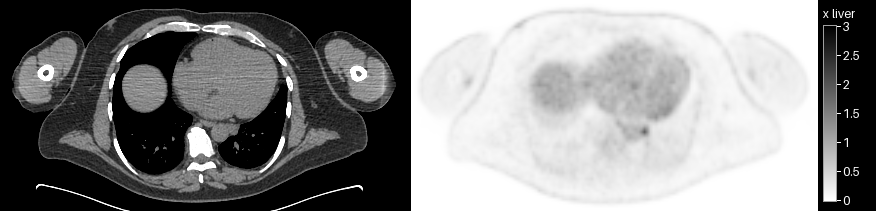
[18F]FDG PET/CT, axial slice; CT on the left, PET in inverted gray scale on the right.
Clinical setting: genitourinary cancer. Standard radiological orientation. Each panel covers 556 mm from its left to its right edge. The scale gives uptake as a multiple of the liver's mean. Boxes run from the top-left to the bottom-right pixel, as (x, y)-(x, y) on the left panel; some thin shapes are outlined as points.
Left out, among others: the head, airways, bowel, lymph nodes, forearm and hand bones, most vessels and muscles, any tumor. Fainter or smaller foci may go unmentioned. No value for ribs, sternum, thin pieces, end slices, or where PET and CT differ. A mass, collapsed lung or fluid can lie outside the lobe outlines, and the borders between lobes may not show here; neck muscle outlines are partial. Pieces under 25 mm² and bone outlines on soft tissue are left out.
Level of the lung bases and upper abdomen.
Liver, (124, 68)-(162, 110), mean uptake on this slice 0.9 times the whole liver's mean. Left lower lobe, (218, 120)-(281, 168), mean uptake 0.3 times the liver's. Right lower lobe (112, 82)-(191, 173): mean uptake 0.3 times the liver's. Right middle lobe (114, 33)-(195, 93): mean uptake 0.2 times the liver's. Left upper lobe (254, 84)-(286, 128): mean uptake 0.2 times the liver's. The myocardium is at outline (254, 51) (268, 55) (274, 62) (277, 74) (275, 89) (268, 105) (259, 114) (240, 117) (237, 112) (252, 110) (262, 101) (269, 88) (271, 80) (269, 63) (261, 57) (251, 58) (243, 62) (234, 75) (221, 81) (217, 89) (215, 82) (233, 61), mean uptake 0.8 times the liver's. The left atrium is at (202, 92)-(235, 117), mean uptake 0.8 times the liver's. The right atrium is at (173, 62)-(212, 109), mean uptake 0.8 times the liver's. Left ventricle, (218, 58)-(270, 111), mean uptake 0.9 times the liver's. Right ventricle, (192, 38)-(253, 82), mean uptake 0.8 times the liver's. The aorta is at (211, 124)-(227, 142), mean uptake 0.8 times the liver's. Left deep back muscles, (205, 170)-(239, 182), mean uptake 0.2 times the liver's. Right deep back muscles, (168, 171)-(197, 185), mean uptake 0.3 times the liver's. Left humerus, (350, 65)-(366, 81), mean uptake 0.2 times the liver's. Right humerus (38, 65)-(53, 80): mean uptake 0.2 times the liver's. The sternum is at (189, 23)-(215, 31). Vertebrae (parts of two levels) (188, 129)-(213, 157) and (187, 161)-(215, 170) and (199, 174)-(202, 181): mean uptake 0.6 times the liver's. Right ribs: (146, 33)-(151, 37) and (117, 46)-(126, 61) and (110, 74)-(114, 88) and (108, 103)-(112, 121) and (114, 139)-(137, 174). The left ribs are at (249, 33)-(264, 46) and (277, 55)-(285, 65) and (287, 78)-(292, 90) and (286, 103)-(291, 117) and (260, 137)-(283, 172).